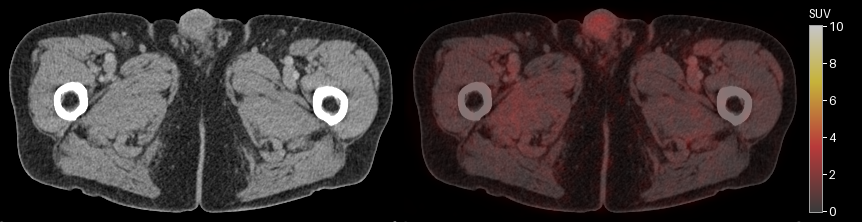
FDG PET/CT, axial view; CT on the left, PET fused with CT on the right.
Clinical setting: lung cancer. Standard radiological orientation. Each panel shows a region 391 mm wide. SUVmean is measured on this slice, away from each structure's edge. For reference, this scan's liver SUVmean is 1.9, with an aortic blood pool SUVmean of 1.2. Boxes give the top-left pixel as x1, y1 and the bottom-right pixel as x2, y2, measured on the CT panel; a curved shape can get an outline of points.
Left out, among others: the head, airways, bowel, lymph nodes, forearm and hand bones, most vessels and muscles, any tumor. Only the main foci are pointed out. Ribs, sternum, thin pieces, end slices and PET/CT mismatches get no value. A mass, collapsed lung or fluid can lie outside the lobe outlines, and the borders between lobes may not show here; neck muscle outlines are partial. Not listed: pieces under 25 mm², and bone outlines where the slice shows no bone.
Level of the upper thighs, below the pelvic bones.
Left gluteus maximus, x1=249 y1=138 x2=341 y2=194, SUVmean 0.5. Right gluteus maximus, x1=57 y1=138 x2=153 y2=193, SUVmean 0.6. Left femur, x1=313 y1=86 x2=347 y2=125, SUVmean 0.5. Right femur, x1=54 y1=82 x2=87 y2=120, SUVmean 0.5.